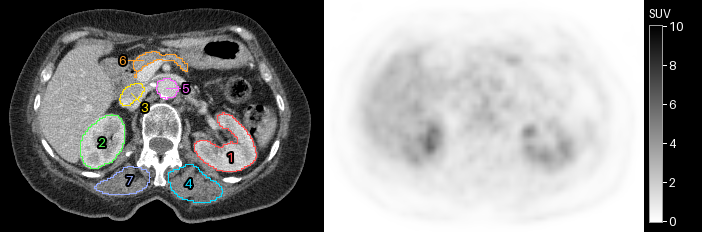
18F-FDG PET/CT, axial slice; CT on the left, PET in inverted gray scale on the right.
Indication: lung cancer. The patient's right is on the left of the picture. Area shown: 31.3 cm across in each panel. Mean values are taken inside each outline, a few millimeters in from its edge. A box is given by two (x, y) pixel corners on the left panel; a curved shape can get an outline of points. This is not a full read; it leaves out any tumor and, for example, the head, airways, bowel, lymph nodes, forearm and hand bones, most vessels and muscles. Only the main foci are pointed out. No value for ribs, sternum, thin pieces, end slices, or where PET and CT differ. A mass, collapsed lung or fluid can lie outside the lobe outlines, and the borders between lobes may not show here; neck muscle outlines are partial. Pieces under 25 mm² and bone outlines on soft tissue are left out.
Abdominal level.
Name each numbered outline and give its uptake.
1: left kidney, SUVmean 2.9
2: right kidney, SUVmean 3.3
3: inferior vena cava, SUVmean 1.7
4: left deep back muscles, SUVmean 0.9
5: aorta, SUVmean 2.1
6: pancreas, SUVmean 1.5
7: right deep back muscles, SUVmean 0.9
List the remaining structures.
Gallbladder: (102, 58)-(113, 74)
Liver: (39, 41)-(115, 162) and (163, 38)-(207, 48); SUVmean 2.4
Stomach: (182, 37)-(252, 68); SUVmean 1.0
Portal and splenic vein: (137, 60)-(161, 80)
Left psoas: (185, 127)-(187, 142)
Right psoas: (133, 126)-(138, 142)
Vertebrae (parts of two levels): (137, 104)-(181, 165) and (147, 155)-(173, 185); SUVmean 2.3
Right ribs: (42, 71)-(49, 80) and (34, 95)-(39, 108) and (42, 141)-(53, 156) and (83, 172)-(99, 177)
Left ribs: (277, 97)-(283, 110) and (268, 141)-(278, 160) and (223, 178)-(239, 182)
On PET there is increased uptake at (201, 129)-(208, 135), in or next to the left kidney (peak SUV 4.7 in this picture). On PET there is increased uptake at (95, 126)-(114, 153), in or next to the right kidney (peak SUV 6.1 in this picture).